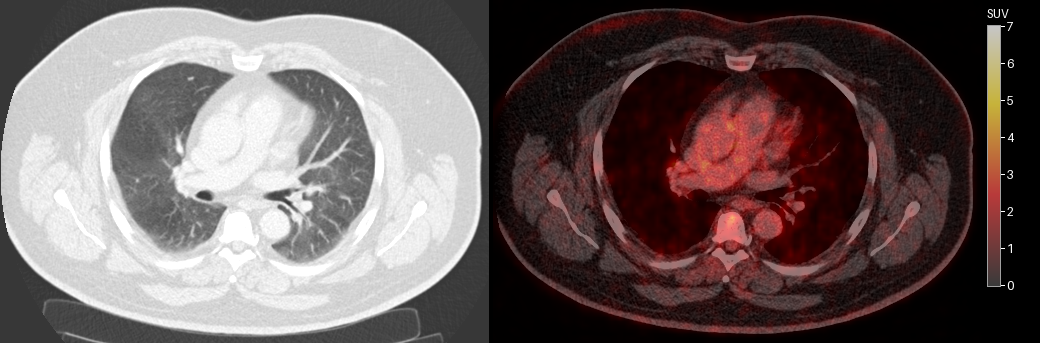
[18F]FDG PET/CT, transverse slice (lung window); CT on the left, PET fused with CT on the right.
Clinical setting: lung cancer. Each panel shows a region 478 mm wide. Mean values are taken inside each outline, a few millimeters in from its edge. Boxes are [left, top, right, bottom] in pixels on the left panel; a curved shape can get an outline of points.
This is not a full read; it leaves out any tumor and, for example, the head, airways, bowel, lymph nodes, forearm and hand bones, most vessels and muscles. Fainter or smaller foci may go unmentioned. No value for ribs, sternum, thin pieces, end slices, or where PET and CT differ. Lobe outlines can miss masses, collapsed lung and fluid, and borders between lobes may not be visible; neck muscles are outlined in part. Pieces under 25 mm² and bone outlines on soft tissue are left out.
The slice passes through the chest.
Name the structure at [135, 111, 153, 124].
Right middle lobe.
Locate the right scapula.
Outline 59,190 65,193 77,219 86,231 95,236 103,246 85,234 78,226 71,211 55,199 54,195.
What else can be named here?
Vertebra: [223, 212, 253, 242] and [220, 251, 254, 268]; SUVmean 2.2
Left scapula: outline 418,202 423,202 426,206 423,213 414,218 401,236 379,254 379,251 405,228 413,208
Aorta: [201, 117, 240, 157] and [260, 209, 288, 239]; SUVmean 2.0
Left deep back muscles: [240, 262, 283, 290]; SUVmean 0.8
Left upper lobe: [269, 69, 374, 220]; SUVmean 0.8
Right ribs: [129, 63, 159, 90] and [101, 132, 108, 185] and [112, 205, 133, 242] and [163, 255, 205, 267]
Sternum: [232, 54, 262, 70]
Right upper lobe: [111, 63, 231, 210]; SUVmean 0.6
Right deep back muscles: [189, 258, 230, 285]; SUVmean 1.2
Left lower lobe: [272, 203, 353, 264]; SUVmean 0.9
Pulmonary artery: outline 264,92 276,95 282,101 283,111 256,167 236,185 222,190 189,187 184,178 211,171 240,153 244,116 244,105 240,100 and [303, 203, 310, 210]; SUVmean 2.0
Left ribs: [332, 74, 364, 105] and [375, 143, 382, 184] and [354, 211, 374, 244] and [252, 242, 261, 256] and outline 270,260 289,268 325,267 316,273 292,273 291,271 287,272 279,269
Right lower lobe: [129, 198, 225, 254]; SUVmean 0.8